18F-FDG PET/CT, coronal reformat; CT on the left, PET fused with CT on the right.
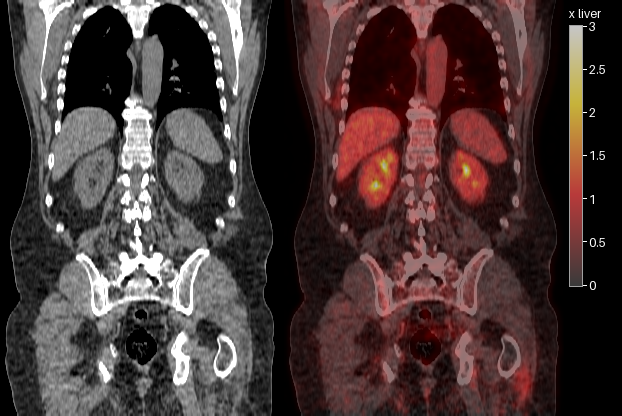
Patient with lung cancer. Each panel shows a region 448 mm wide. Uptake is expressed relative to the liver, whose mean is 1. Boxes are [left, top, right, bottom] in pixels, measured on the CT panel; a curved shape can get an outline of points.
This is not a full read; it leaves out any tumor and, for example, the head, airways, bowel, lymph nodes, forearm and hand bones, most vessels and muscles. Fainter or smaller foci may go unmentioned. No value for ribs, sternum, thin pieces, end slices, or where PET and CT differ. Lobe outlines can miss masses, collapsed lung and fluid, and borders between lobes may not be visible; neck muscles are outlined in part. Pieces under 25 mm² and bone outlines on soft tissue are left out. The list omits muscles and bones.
The plane lies in the back part of the trunk.
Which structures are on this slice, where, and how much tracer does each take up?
[{"structure": "left kidney", "location": "[165, 150, 203, 199]", "uptake": "about 1.1 x liver"}, {"structure": "right kidney", "location": "[73, 147, 113, 209]", "uptake": "about 1.2 x liver"}, {"structure": "liver", "location": "[52, 106, 116, 180]", "uptake": "mean uptake on this slice 1.0 times the whole liver's mean"}, {"structure": "lower lobe of the left lung", "location": "[156, 50, 221, 127]", "uptake": "about 0.3 x liver"}, {"structure": "lower lobe of the right lung", "location": "[62, 59, 131, 130]", "uptake": "about 0.3 x liver"}, {"structure": "upper lobe of the left lung", "location": "[149, 3, 213, 68]", "uptake": "about 0.3 x liver"}, {"structure": "upper lobe of the right lung", "location": "[68, 6, 131, 74]", "uptake": "about 0.3 x liver"}, {"structure": "spleen", "location": "[166, 109, 222, 162]", "uptake": "about 0.7 x liver"}, {"structure": "aorta", "location": "[142, 38, 162, 105]", "uptake": "about 0.7 x liver"}]
On PET there is increased uptake at [180, 166, 184, 174], in or next to the left kidney (peak above the display maximum of 3 x liver). Increased uptake in or close to the right kidney lies at [88, 181, 95, 187] and [97, 160, 102, 171]; highest among them: up to 2.9 x liver.